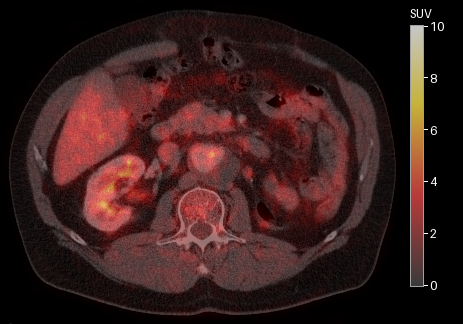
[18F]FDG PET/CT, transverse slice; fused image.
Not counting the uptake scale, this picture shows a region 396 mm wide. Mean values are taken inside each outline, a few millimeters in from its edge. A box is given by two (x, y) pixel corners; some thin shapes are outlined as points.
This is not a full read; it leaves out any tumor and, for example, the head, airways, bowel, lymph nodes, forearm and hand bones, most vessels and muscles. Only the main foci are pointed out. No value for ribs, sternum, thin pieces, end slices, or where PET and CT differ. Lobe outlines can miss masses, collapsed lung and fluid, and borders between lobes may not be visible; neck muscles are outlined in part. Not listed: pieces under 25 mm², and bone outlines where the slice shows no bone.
The slice passes through the abdomen.
[{"structure": "gallbladder", "location": "(113, 74)-(145, 112)", "uptake": "SUVmean 1.6, below the liver"}, {"structure": "right kidney", "location": "(83, 154)-(145, 230)", "uptake": "SUVmean 3.4, above the liver"}, {"structure": "liver", "location": "(53, 71)-(126, 184)", "uptake": "SUVmean 2.8"}, {"structure": "pancreas", "location": "(175, 102)-(231, 133)", "uptake": "SUVmean 2.1, below the liver"}, {"structure": "aorta", "location": "(190, 144)-(239, 186)", "uptake": "SUVmean 2.1, below the liver"}, {"structure": "inferior vena cava", "location": "(158, 142)-(179, 163)", "uptake": "SUVmean 2.5, similar to the liver"}, {"structure": "left deep back muscles", "location": "(210, 242)-(292, 287)", "uptake": "SUVmean 0.9"}, {"structure": "right deep back muscles", "location": "(106, 247)-(197, 289)", "uptake": "SUVmean 1.1"}, {"structure": "left psoas", "location": "(229, 191)-(249, 230)", "uptake": "SUVmean 1.1"}, {"structure": "right psoas", "location": "(152, 193)-(172, 230)", "uptake": "SUVmean 0.9"}, {"structure": "vertebra", "location": "(158, 188)-(245, 249)", "uptake": "SUVmean 2.5"}, {"structure": "right rib", "location": "(69, 231)-(83, 243)"}, {"structure": "left rib", "location": "(326, 231)-(336, 241)"}]
On PET there is increased uptake at (97, 199)-(112, 212), (104, 182)-(114, 192) and (118, 159)-(131, 176), in or next to the right kidney (brightest of these: peak SUV 6.1 in this picture).